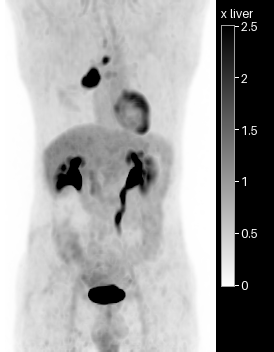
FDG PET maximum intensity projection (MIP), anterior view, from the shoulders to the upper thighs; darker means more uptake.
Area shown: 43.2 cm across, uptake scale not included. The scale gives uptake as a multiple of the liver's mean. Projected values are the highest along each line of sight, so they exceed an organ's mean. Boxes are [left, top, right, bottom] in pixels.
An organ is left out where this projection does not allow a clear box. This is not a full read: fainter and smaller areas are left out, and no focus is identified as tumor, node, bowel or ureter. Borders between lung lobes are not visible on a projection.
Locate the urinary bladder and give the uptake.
At [86, 284, 125, 305]; peak above 2.5 times the liver's mean, the top of the scale.
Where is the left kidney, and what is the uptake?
At [120, 144, 160, 197]; peak above 2.5 times the liver's mean, the top of the scale.
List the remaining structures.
Heart: [87, 79, 149, 135]; peak uptake 2.4 times the liver's mean
Right kidney: [47, 151, 87, 195]; peak above 2.5 times the liver's mean, the top of the scale
Spleen: [128, 134, 171, 172]; projected value about 0.8 x the liver's mean
Focal uptake in the right lung field, in or next to the right lower lobe, at [80, 66, 101, 87]: peak above 2.5 times the liver's mean, the top of the scale. Focal uptake in the chest, near the midline, at [100, 56, 108, 65]: peak above 2.5 times the liver's mean, the top of the scale.
There is also increased uptake at [114, 175, 135, 227] on this projection (peak above 2.5 times the liver's mean, the top of the scale).